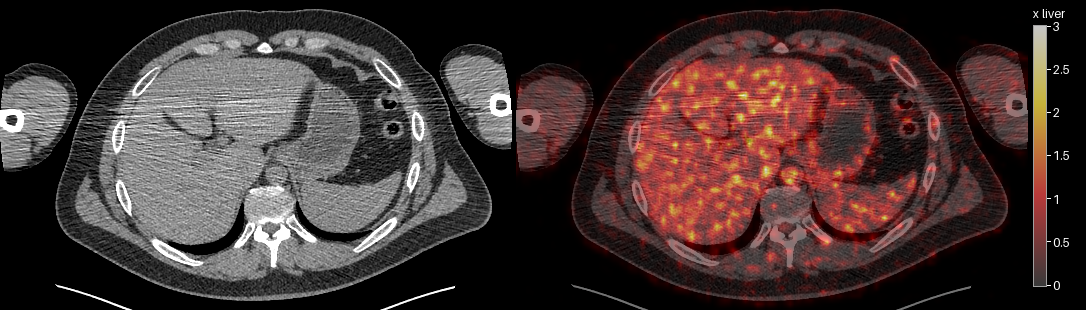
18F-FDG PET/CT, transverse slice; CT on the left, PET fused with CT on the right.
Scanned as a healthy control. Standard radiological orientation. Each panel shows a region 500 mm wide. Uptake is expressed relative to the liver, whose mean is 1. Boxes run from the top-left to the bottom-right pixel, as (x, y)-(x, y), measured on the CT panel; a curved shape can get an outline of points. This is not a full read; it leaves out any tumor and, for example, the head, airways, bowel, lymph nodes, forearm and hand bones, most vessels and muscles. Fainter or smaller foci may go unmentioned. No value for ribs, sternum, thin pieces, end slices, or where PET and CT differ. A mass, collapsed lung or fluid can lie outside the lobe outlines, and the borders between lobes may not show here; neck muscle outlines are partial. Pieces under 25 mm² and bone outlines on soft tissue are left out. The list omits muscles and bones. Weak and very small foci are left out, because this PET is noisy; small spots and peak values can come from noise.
Lower chest and upper abdomen.
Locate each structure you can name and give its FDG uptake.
Outlined structures:
Liver: (121, 58)-(323, 243); here 1.0 times the whole liver's mean
Left lower lobe: outline (296, 203) (307, 220) (319, 229) (335, 233) (367, 232) (354, 240) (322, 237) (302, 223)
Right lower lobe: outline (241, 206) (240, 231) (225, 248) (209, 254) (193, 254) (170, 245) (169, 242) (177, 242) (194, 246) (221, 238) (235, 222)
Spleen: (302, 173)-(400, 231); mean uptake 0.8 times the liver's
Stomach: (278, 84)-(360, 182); mean uptake 0.4 times the liver's; in or next to it: peak uptake 2.2 times the liver's mean
Aorta: (265, 166)-(287, 185); mean uptake 1.4 times the liver's
Inferior vena cava: (241, 167)-(251, 175)
Portal and splenic vein: (215, 133)-(226, 145)